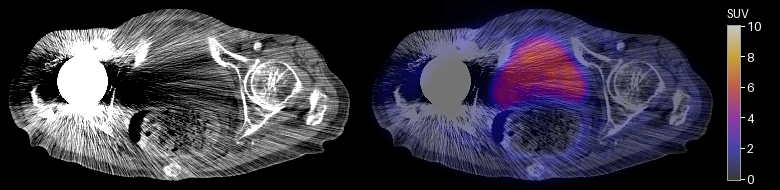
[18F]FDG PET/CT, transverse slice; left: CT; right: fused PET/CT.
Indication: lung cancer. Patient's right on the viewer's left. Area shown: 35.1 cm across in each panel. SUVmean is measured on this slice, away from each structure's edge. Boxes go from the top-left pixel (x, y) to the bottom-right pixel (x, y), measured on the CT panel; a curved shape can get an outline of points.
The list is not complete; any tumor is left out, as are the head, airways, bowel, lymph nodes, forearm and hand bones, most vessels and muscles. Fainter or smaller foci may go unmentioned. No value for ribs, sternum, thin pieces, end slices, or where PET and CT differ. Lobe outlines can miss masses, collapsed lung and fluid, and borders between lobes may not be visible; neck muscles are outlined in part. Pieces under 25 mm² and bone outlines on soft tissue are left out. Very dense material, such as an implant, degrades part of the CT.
Pelvic level.
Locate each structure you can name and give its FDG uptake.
Anatomy and uptake:
- Bladder: (150, 43) to (203, 72); SUV up to 6.3 here
- Left femoral artery: (254, 42) to (261, 50)
- Left femoral vein: (245, 45) to (250, 52)
- Left gluteus maximus: outline (302, 127) (313, 128) (310, 138) (232, 166) (214, 166) (216, 160) (241, 150) (254, 140); mean SUV 0.7
- Right gluteus maximus: outline (37, 119) (64, 125) (91, 142) (132, 157) (136, 166) (120, 166) (66, 149) (37, 126); mean SUV 0.6
- Left iliopsoas muscle: (267, 45) to (284, 59)
- Left acetabulum, superior pubic ramus and ischium: outline (206, 37) (212, 37) (230, 53) (249, 59) (251, 64) (256, 62) (258, 67) (247, 76) (245, 87) (260, 99) (281, 107) (249, 135) (242, 136) (240, 132) (245, 113) (239, 76) (230, 67) (217, 63) (206, 49); mean SUV 0.6
- Right pelvic bone: outline (150, 37) (149, 52) (136, 66) (118, 58) (101, 62) (107, 74) (105, 90) (113, 93) (115, 108) (115, 123) (110, 135) (83, 126) (66, 112) (68, 100) (87, 96) (99, 81) (97, 68) (74, 59) (71, 48) (79, 44) (102, 44) (110, 50) (124, 50); mean SUV 0.4
- Coccyx or lowest sacrum: (165, 167) to (175, 175)
- Left femur: (250, 61) to (303, 110) and (308, 89) to (326, 124); mean SUV 0.5
- Right femur: (57, 53) to (107, 107); mean SUV 0.1
Increased uptake in or close to the bladder lies at (133, 40) to (220, 103); SUV up to 6.3 here.